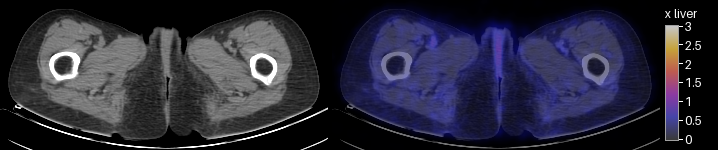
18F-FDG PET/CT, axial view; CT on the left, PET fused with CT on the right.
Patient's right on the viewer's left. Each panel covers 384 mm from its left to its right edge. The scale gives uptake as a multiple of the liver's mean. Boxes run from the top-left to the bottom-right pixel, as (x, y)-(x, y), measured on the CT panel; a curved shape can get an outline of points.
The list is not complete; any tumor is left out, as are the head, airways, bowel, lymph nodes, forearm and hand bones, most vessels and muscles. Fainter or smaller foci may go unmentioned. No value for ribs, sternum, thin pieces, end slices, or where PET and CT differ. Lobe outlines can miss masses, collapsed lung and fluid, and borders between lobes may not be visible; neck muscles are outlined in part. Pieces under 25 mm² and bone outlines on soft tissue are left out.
Upper thighs.
| Structure | Location | Uptake |
|---|---|---|
| left gluteus maximus | (214, 90)-(281, 119) | mean uptake 0.3 times the liver's |
| right gluteus maximus | (49, 89)-(119, 120) | mean uptake 0.3 times the liver's |
| left femur | (250, 53)-(276, 84) | mean uptake 0.1 times the liver's |
| right femur | (49, 51)-(79, 80) | mean uptake 0.2 times the liver's |